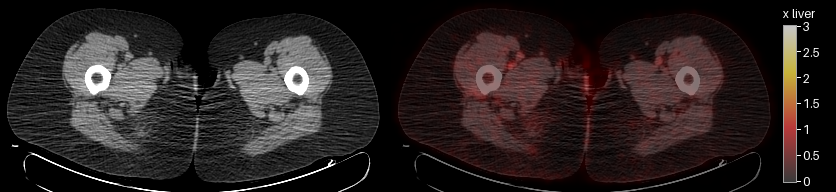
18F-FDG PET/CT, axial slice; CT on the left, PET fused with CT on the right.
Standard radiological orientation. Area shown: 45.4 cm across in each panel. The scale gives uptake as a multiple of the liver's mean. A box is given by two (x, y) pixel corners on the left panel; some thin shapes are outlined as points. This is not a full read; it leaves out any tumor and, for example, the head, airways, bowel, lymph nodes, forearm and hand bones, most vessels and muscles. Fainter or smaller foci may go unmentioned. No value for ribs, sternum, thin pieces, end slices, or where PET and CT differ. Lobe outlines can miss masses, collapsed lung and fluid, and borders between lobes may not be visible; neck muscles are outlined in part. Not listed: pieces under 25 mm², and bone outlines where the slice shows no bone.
Level of the upper thighs, below the pelvic bones.
Left gluteus maximus, (248, 106)-(319, 153), mean uptake 0.2 times the liver's. Right gluteus maximus (74, 104)-(130, 148): mean uptake 0.2 times the liver's. Left femur (285, 66)-(308, 94): mean uptake 0.2 times the liver's. Right femur (85, 65)-(110, 94): mean uptake 0.3 times the liver's.